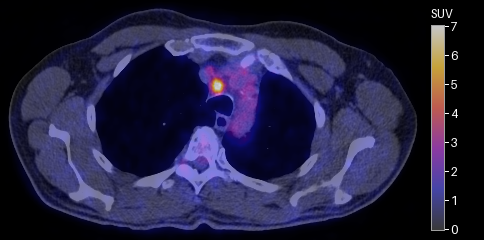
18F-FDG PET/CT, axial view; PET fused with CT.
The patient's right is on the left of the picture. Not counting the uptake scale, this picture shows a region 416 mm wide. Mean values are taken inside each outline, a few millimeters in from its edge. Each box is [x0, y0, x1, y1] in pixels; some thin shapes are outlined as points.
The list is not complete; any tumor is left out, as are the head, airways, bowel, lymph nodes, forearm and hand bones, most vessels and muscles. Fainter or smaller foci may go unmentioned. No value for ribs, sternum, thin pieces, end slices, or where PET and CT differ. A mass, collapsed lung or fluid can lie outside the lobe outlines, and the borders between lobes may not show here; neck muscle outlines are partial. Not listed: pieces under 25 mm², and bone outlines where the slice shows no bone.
Thoracic level.
The left upper lobe is at [223, 74, 314, 179], SUVmean 0.5. Right upper lobe, [97, 49, 214, 174], SUVmean 0.4. Aorta at [237, 109, 248, 126]. Left deep back muscles, [203, 178, 237, 203], SUVmean 0.8. Right deep back muscles, [163, 180, 193, 208], SUVmean 0.9. Left clavicle: [240, 53, 256, 67]. Left scapula, outline 363,136 371,136 374,142 355,155 343,177 340,187 351,196 348,200 336,202 335,188 331,186 329,190 325,186 300,196 295,204 291,202 295,192 322,179 330,180 343,166 352,141, SUVmean 0.8. Right scapula, outline 50,125 69,134 70,158 74,166 89,186 113,198 109,208 95,196 74,199 69,195 78,187 78,181 68,160 66,145 60,138 50,135, SUVmean 0.9. Sternum at [191, 34, 252, 54]. Vertebrae (parts of three levels), [202, 128, 215, 136] and outline 198,131 204,131 205,136 211,136 217,143 215,167 229,172 232,181 227,182 216,175 196,191 191,182 179,175 179,169 203,174 210,167 206,156 185,158 190,140 and [181, 165, 191, 170] and [162, 180, 172, 187], SUVmean 1.6. The right ribs are at [164, 40, 180, 56] and [114, 55, 130, 76] and [87, 106, 94, 131] and [94, 151, 111, 171] and [138, 166, 176, 187]. The left ribs are at outline 261,50 277,57 283,68 290,74 291,80 282,74 267,70 264,65 267,62 267,55 and [315, 103, 323, 126] and outline 222,148 226,160 237,171 276,188 260,190 235,179 217,161 and [298, 155, 316, 176].
Focal uptake in the chest, left of the midline, at [210, 76, 225, 94]: peak above SUV 7, the top of the scale.